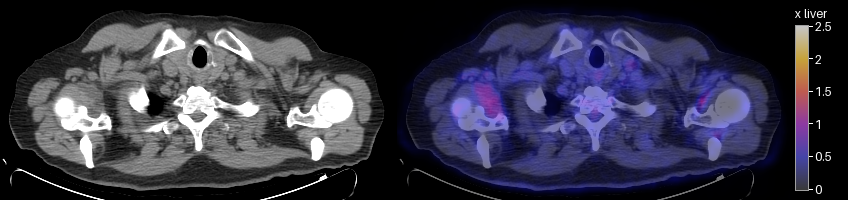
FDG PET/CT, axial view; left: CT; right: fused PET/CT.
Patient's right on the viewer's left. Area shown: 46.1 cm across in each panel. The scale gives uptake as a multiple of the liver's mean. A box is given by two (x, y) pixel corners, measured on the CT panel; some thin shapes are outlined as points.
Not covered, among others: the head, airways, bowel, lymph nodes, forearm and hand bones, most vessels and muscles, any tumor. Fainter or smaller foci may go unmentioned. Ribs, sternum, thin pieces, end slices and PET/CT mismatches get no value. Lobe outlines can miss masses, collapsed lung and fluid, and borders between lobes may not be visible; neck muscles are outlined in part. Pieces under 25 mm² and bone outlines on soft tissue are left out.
The slice passes through the thoracic inlet.
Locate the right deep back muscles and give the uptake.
At (167, 126)-(192, 152); mean uptake 0.3 times the liver's.
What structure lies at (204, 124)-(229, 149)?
Left deep back muscles, mean uptake 0.3 times the liver's.
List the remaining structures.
Left rib: (217, 100)-(257, 116)
Left thyroid lobe: (211, 62)-(223, 79)
Left scapula: (288, 104)-(330, 128) and (311, 137)-(324, 159); mean uptake 0.3 times the liver's
Right clavicle: (151, 30)-(184, 60); mean uptake 0.3 times the liver's
Right humerus: (55, 97)-(80, 119)
Vertebrae (parts of three levels): (187, 87)-(209, 96) and outline (191, 94) (206, 97) (213, 110) (220, 115) (202, 130) (200, 149) (195, 147) (195, 138) (190, 128) (178, 117) (185, 116) (194, 123) (199, 123) (207, 116) (199, 109) (183, 111) and (164, 123)-(177, 133); mean uptake 0.6 times the liver's
Right upper lobe: (148, 96)-(162, 114)
Left clavicle: (215, 32)-(252, 60); mean uptake 0.2 times the liver's
Right scapula: outline (81, 106) (92, 118) (105, 113) (110, 120) (109, 128) (95, 130) (90, 135) (92, 166) (86, 164) (80, 150) (81, 132) (65, 128) (60, 121) (63, 117) (73, 116); mean uptake 0.4 times the liver's
Left humerus: (316, 88)-(353, 124); mean uptake 0.2 times the liver's
Right thyroid lobe: (179, 63)-(187, 74)
Right ribs: (130, 89)-(148, 111) and (175, 96)-(182, 104) and (147, 121)-(166, 131)